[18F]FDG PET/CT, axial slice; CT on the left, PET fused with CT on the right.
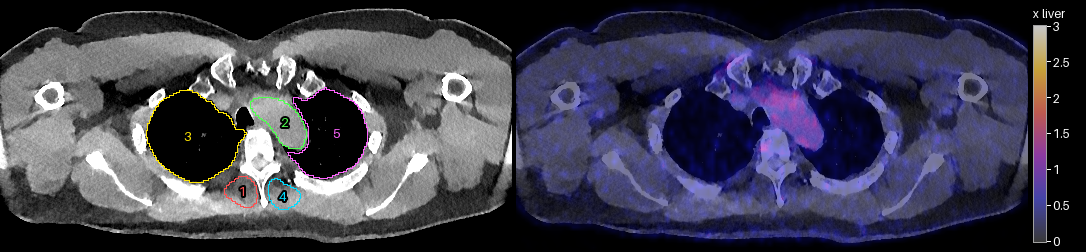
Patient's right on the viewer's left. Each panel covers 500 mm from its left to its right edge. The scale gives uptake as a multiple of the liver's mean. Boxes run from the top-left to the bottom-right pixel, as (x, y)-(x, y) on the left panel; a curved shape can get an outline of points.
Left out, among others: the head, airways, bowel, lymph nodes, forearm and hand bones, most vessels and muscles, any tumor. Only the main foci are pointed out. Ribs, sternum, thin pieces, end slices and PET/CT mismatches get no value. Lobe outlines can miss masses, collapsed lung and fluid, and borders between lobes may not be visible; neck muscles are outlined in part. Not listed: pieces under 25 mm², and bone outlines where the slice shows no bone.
Thoracic level.
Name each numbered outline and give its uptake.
1: right deep back muscles, mean uptake 0.3 times the liver's
2: aorta, mean uptake 0.9 times the liver's
3: right upper lobe, mean uptake 0.2 times the liver's
4: left deep back muscles, mean uptake 0.3 times the liver's
5: left upper lobe, mean uptake 0.2 times the liver's
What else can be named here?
Left clavicle: (278, 55)-(294, 86)
Right clavicle: (212, 54)-(234, 85); mean uptake 0.6 times the liver's
Left humerus: (442, 72)-(472, 102); mean uptake 0.1 times the liver's
Right humerus: (34, 81)-(63, 109); mean uptake 0.2 times the liver's
Left scapula: outline (416, 153) (426, 155) (427, 163) (424, 168) (408, 175) (397, 194) (384, 208) (374, 214) (367, 214) (368, 209) (383, 204) (398, 189); mean uptake 0.2 times the liver's
Right scapula: outline (95, 150) (102, 155) (106, 165) (127, 192) (136, 198) (148, 198) (151, 203) (144, 205) (129, 197) (116, 185) (111, 175) (93, 169) (87, 163) (86, 156); mean uptake 0.3 times the liver's
Sternum: (265, 65)-(271, 72)
Vertebrae (parts of two levels): (244, 130)-(274, 160) and outline (245, 166) (258, 172) (263, 172) (270, 166) (278, 166) (280, 169) (270, 175) (264, 184) (264, 198) (268, 201) (266, 206) (261, 205) (261, 193) (255, 179) (242, 172) (242, 167) and (285, 178)-(292, 185); mean uptake 0.6 times the liver's
Right ribs: (190, 76)-(213, 97) and (149, 87)-(165, 104) and (132, 122)-(143, 150) and (160, 175)-(207, 197)
Left ribs: (297, 70)-(322, 97) and (352, 90)-(368, 109) and (369, 130)-(380, 152) and outline (365, 162) (368, 164) (365, 174) (353, 186) (339, 192) (317, 192) (294, 180) (296, 171) (311, 179) (333, 182) (350, 175)